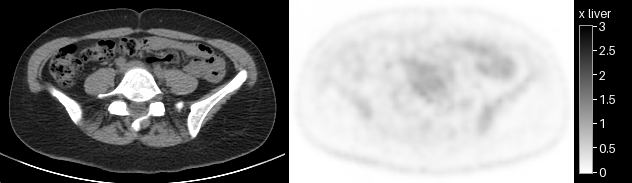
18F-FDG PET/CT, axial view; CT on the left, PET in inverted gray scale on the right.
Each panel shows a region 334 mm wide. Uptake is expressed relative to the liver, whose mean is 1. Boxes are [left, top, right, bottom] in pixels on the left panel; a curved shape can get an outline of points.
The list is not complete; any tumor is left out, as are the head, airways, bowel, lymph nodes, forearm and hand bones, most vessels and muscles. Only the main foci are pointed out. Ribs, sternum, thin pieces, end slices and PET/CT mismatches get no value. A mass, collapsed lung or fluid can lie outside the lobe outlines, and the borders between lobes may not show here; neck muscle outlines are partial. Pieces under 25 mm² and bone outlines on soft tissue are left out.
Level of the iliac crests.
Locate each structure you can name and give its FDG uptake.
The left iliac artery is at [154, 66, 162, 76]. The right iliac artery is at [116, 57, 125, 65]. Left iliac vein: [126, 62, 144, 67]. Right iliac vein at [119, 65, 125, 71]. Left deep back muscles [142, 119, 185, 146]: mean uptake 0.3 times the liver's. Right deep back muscles [83, 110, 131, 143]: mean uptake 0.3 times the liver's. The left gluteus medius is at [207, 97, 228, 119]. Left psoas [162, 70, 195, 93]: mean uptake 0.3 times the liver's. Right psoas [84, 68, 115, 94]: mean uptake 0.3 times the liver's. Left ilium, outline 243,71 245,79 208,110 196,134 192,135 188,127 192,106 220,91, mean uptake 0.7 times the liver's. Right ilium: outline 52,90 61,93 72,101 76,109 75,121 71,118 65,106 52,93. The sacrum is at [151, 105, 160, 109]. The vertebra is at [98, 69, 159, 100] and [113, 107, 126, 114] and [151, 110, 161, 115], mean uptake 0.8 times the liver's.